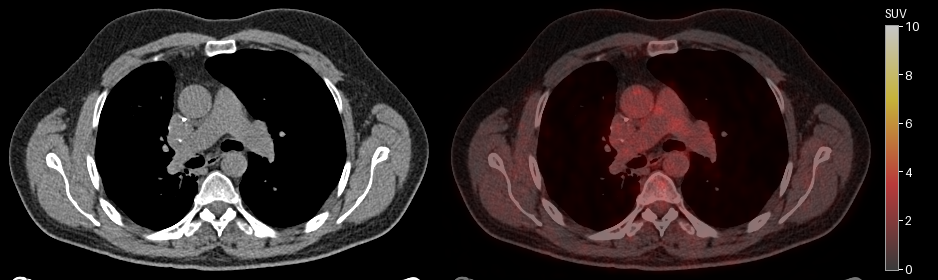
[18F]FDG PET/CT, transverse slice; left: CT; right: fused PET/CT.
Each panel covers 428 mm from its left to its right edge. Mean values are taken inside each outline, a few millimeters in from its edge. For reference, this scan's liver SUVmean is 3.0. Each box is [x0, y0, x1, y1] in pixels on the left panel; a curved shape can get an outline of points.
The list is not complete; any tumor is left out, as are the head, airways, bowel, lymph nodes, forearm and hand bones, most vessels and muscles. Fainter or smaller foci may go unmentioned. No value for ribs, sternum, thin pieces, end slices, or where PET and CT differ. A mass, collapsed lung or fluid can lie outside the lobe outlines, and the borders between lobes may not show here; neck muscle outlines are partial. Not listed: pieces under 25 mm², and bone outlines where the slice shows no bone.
Chest.
The left lower lobe is at [240, 153, 339, 226], SUVmean 0.5, well below the liver. The right lower lobe is at [96, 132, 196, 228], SUVmean 0.5, well below the liver. Right middle lobe, [97, 69, 173, 157], SUVmean 0.5, well below the liver. The left upper lobe is at [206, 50, 344, 174], SUVmean 0.4, well below the liver. Right upper lobe at [140, 63, 173, 111]. Aorta [179, 86, 210, 117] and [220, 152, 247, 177]: SUVmean 1.9, below the liver. The pulmonary artery is at [185, 87, 272, 154], SUVmean 1.9, below the liver. Left deep back muscles, [223, 224, 259, 249], SUVmean 1.0. The right deep back muscles are at [180, 224, 215, 248], SUVmean 0.8. The left scapula is at outline 379,147 386,147 388,153 385,159 374,166 368,191 362,200 342,220 338,221 365,191 371,175 372,158. Right scapula: outline 49,153 53,153 59,159 72,199 98,224 78,210 69,199 62,175 46,162. The sternum is at [206, 39, 235, 55]. The vertebrae (parts of two levels) are at [199, 172, 236, 203] and [200, 209, 213, 219] and [220, 209, 235, 219] and [205, 216, 233, 234] and [185, 223, 199, 235] and [239, 223, 252, 232], SUVmean 1.9. Right ribs at [93, 92, 105, 126] and [88, 156, 98, 189] and outline 196,198 200,209 179,237 148,237 182,220 194,207 and [102, 199, 122, 225]. Left ribs at [325, 79, 341, 111] and [337, 163, 349, 195] and outline 237,199 246,212 273,230 275,236 256,235 248,221 235,207 and [305, 213, 326, 231].